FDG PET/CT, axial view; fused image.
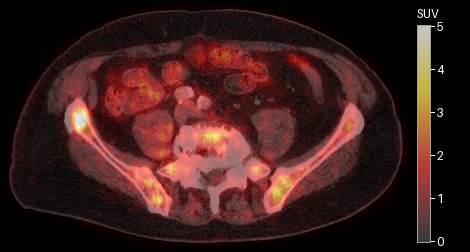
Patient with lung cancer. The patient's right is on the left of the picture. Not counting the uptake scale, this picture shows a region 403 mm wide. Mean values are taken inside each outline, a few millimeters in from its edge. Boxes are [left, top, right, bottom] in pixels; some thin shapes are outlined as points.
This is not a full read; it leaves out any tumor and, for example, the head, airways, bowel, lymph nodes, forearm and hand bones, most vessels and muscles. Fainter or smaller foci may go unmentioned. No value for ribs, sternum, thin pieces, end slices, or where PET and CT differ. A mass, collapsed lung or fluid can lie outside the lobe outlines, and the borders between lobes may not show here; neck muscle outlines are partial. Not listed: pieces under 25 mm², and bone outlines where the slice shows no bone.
Pelvis.
Left common iliac artery at [197, 97, 211, 108]. The right iliac artery is at [174, 86, 193, 102]. Left common iliac vein: [186, 103, 207, 117]. Right common iliac vein, [174, 104, 190, 123], mean SUV 1.1. The left paraspinal muscles are at [223, 192, 260, 223], mean SUV 0.7. The right paraspinal muscles are at [174, 189, 208, 223], mean SUV 0.9. Left gluteus medius outline 352,138 359,143 359,151 347,174 328,187 289,200 289,195 301,181: mean SUV 0.7. The right gluteus medius is at outline 69,135 77,135 85,141 118,174 130,181 139,192 140,200 132,199 86,173 67,150, mean SUV 0.7. Left psoas muscle, [254, 109, 293, 156], mean SUV 0.7. Left iliacus muscle at [286, 137, 327, 165]. The right psoas muscle is at [134, 112, 171, 156], mean SUV 1.4. Right iliacus muscle: [106, 143, 150, 165]. The left iliac bone is at outline 349,101 359,109 364,121 359,133 301,177 283,198 280,210 266,213 263,197 271,187 272,175 280,167 297,166 319,152 337,130, mean SUV 2.1. Right iliac bone outline 77,97 82,97 97,137 118,160 129,166 150,169 171,198 167,216 149,211 148,203 135,184 88,140 69,130 64,115 66,107: mean SUV 2.0 outside the focus. Sacrum [157, 154, 270, 182]: mean SUV 2.0. The vertebra is at [178, 124, 250, 159] and outline 231,177 237,178 240,187 234,185 221,190 217,194 217,210 214,213 209,188 217,188 and [184, 180, 199, 187], mean SUV 2.1.
A focus of increased uptake lies in the right iliac bone, at [75, 112, 85, 128]; peak above the display maximum of SUV 5.